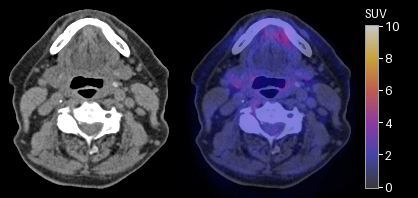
PET/CT with FDG, axial slice; left: CT; right: fused PET/CT.
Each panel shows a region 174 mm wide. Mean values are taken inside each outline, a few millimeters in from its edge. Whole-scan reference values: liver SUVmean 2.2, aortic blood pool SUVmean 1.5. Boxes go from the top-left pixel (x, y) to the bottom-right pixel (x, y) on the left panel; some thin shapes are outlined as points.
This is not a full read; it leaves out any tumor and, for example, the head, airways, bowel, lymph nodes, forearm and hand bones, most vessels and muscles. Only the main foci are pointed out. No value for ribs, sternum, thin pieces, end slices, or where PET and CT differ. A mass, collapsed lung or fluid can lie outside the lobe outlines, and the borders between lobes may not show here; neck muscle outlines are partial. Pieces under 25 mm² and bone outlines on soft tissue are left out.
Level of the middle cervical spine.
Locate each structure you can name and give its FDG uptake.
Cervical vertebrae (parts of two levels): (74, 102) to (120, 138) and (58, 108) to (68, 112) and (58, 113) to (90, 141) and (60, 122) to (76, 133) and (89, 147) to (97, 153); SUVmean 2.0
Focal uptake at the level of the middle of the neck, over 4 cm in front of the spine, near the midline, at (92, 31) to (108, 46): peak SUV 4.3 in this picture.